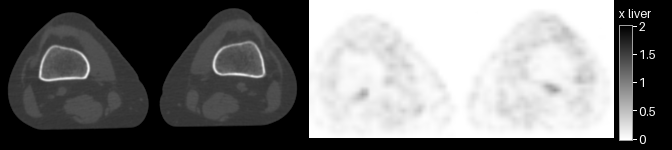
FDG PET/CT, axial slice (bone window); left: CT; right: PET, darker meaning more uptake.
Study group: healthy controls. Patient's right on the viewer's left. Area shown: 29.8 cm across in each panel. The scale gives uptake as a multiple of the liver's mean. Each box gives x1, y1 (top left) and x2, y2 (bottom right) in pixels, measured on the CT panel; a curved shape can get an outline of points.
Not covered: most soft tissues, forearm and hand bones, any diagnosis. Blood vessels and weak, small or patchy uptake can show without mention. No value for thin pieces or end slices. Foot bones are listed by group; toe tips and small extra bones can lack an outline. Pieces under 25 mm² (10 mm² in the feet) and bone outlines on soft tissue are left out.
The slice passes through the thighs.
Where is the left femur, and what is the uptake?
At x1=211 y1=40 x2=265 y2=78; mean uptake 0.1 times the liver's.
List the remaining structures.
Right femur: x1=39 y1=45 x2=90 y2=81; mean uptake 0.1 times the liver's